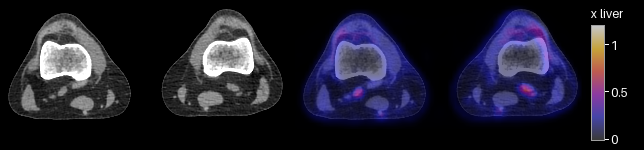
FDG PET/CT, transverse slice; CT on the left, PET fused with CT on the right.
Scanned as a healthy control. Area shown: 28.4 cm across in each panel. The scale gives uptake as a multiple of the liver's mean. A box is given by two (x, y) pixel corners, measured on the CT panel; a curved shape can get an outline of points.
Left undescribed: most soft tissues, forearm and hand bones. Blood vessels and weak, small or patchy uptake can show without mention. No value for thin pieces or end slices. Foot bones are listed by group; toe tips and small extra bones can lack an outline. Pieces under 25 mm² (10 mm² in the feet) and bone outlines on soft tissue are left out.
At or near the knees.
Left femur (202, 37)-(253, 75): mean uptake 0.1 times the liver's. Right femur (40, 41)-(92, 80): mean uptake 0.1 times the liver's.